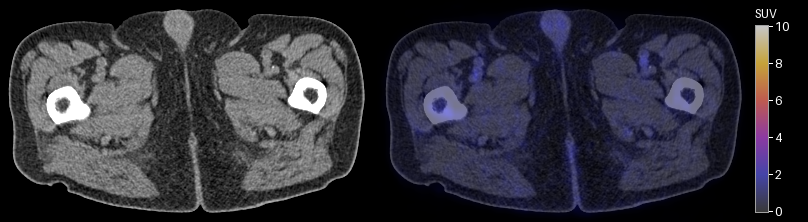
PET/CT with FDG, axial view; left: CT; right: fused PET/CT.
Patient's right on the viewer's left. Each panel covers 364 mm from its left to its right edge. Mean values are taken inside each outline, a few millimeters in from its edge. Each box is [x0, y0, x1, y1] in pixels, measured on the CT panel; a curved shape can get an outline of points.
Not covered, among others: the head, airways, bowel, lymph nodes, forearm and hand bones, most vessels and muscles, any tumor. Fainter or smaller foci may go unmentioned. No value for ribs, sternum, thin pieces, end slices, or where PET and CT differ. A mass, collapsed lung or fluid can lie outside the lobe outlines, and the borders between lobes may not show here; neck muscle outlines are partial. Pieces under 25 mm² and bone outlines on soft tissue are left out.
Upper thighs.
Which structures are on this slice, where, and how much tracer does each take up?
Anatomy and uptake:
- Left gluteus maximus: [246, 124, 327, 189]; mean SUV 0.5
- Right gluteus maximus: [41, 138, 151, 195]; mean SUV 0.6
- Left femur: [288, 77, 326, 112]; mean SUV 0.8
- Right femur: [47, 86, 89, 123]; mean SUV 1.1